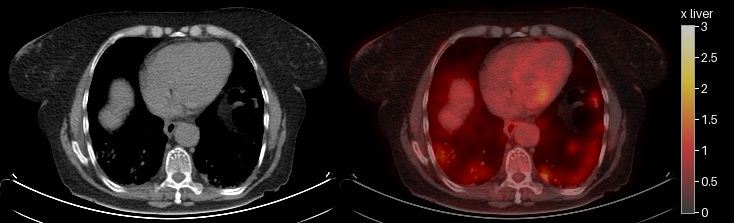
FDG PET/CT, transverse slice; CT on the left, PET fused with CT on the right.
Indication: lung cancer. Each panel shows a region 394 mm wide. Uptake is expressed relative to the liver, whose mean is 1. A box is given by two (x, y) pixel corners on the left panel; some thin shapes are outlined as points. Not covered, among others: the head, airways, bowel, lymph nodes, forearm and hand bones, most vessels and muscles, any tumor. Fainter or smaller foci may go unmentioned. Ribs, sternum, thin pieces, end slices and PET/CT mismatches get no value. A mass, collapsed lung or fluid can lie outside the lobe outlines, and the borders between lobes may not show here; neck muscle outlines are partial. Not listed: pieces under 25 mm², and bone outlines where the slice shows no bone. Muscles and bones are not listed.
Lower chest and upper abdomen.
| Structure | Location | Uptake |
|---|---|---|
| liver | (101, 81)-(130, 126) | - |
| left lower lobe | (194, 132)-(237, 174) and (195, 105)-(225, 134) and (224, 180)-(232, 184) | - |
| right lower lobe | (89, 100)-(166, 170) and (106, 160)-(132, 182) | mean uptake 0.6 times the liver's |
| right middle lobe | (88, 38)-(160, 121) | mean uptake 0.4 times the liver's |
| left upper lobe | (228, 50)-(261, 103) and (256, 100)-(262, 114) | mean uptake 0.3 times the liver's |
| myocardium | outline (206, 43) (222, 45) (229, 54) (231, 65) (217, 96) (207, 105) (197, 107) (195, 104) (210, 93) (224, 69) (224, 55) (218, 48) (205, 49) (179, 81) (176, 90) (172, 83) (189, 56) | - |
| left atrium | (165, 93)-(194, 116) | - |
| right atrium | (137, 69)-(170, 113) | mean uptake 0.8 times the liver's |
| left ventricle | (177, 48)-(224, 103) | mean uptake 0.9 times the liver's |
| right ventricle | (148, 41)-(204, 83) | mean uptake 0.7 times the liver's |
| aorta | (175, 123)-(200, 146) | mean uptake 0.8 times the liver's |
Focal uptake in the chest, left of the midline, next to the left lower lobe, at (203, 171)-(208, 177): peak uptake 1.5 times the liver's mean.